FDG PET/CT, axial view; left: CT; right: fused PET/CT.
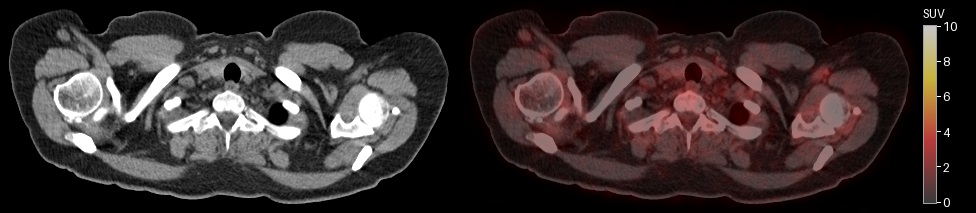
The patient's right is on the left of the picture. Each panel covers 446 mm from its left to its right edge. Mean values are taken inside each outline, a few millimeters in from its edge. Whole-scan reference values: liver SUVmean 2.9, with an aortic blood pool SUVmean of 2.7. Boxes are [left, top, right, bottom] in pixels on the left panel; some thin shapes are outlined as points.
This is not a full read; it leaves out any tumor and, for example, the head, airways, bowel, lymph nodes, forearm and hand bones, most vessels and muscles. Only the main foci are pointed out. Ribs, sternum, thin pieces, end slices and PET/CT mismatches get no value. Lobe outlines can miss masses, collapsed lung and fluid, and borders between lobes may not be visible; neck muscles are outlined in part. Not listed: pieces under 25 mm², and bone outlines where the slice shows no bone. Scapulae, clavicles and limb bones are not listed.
Level of the thoracic inlet.
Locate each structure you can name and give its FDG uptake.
| Structure | Location | Uptake |
|---|---|---|
| left upper lobe | [272, 107, 285, 123] | - |
| left deep back muscles | [232, 133, 262, 158] | SUVmean about 1.0 |
| right deep back muscles | [195, 130, 220, 155] | SUVmean about 1.0 |
| vertebrae (parts of two levels) | [213, 91, 243, 110] and [193, 115, 219, 132] and [233, 115, 260, 134] and [224, 133, 229, 149] | SUVmean about 2.0 |
| right ribs | [164, 98, 180, 109] and outline 203,110 209,111 186,129 169,129 169,125 | - |
| left ribs | [283, 101, 297, 112] and outline 246,107 276,127 291,127 299,132 291,138 272,134 265,126 245,113 | - |